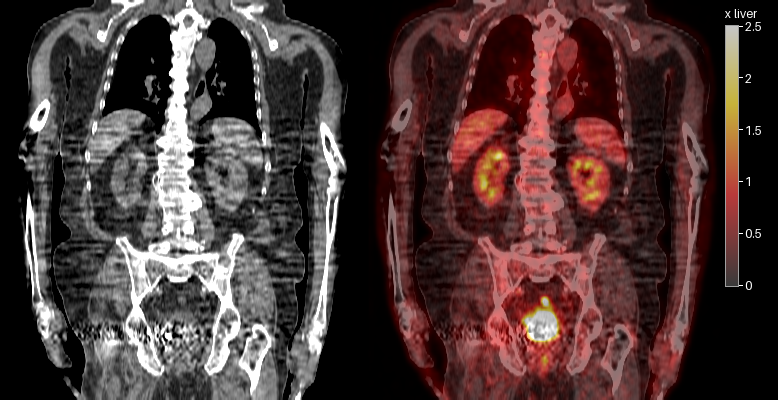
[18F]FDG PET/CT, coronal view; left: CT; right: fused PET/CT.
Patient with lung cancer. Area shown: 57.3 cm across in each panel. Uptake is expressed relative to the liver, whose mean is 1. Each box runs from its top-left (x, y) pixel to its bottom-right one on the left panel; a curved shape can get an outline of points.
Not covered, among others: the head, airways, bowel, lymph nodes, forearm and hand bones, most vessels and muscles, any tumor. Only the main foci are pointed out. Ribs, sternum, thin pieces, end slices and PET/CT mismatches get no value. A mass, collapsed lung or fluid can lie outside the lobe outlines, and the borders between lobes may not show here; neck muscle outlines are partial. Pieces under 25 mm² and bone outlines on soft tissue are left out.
The plane lies in the back part of the trunk.
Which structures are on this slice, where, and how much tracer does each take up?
Left kidney, (204, 156) to (248, 211), mean uptake 1.1 times the liver's. Right kidney (111, 147) to (146, 208): mean uptake 1.3 times the liver's. Liver (90, 109) to (145, 171): mean uptake on this slice 1.0 times the whole liver's mean. Left lower lobe, (200, 53) to (260, 133) and (217, 84) to (219, 90), mean uptake 0.3 times the liver's. Right lower lobe, outline (166, 59) (170, 59) (170, 68) (167, 72) (170, 78) (167, 84) (170, 93) (165, 100) (163, 121) (159, 130) (157, 130) (154, 119) (147, 115) (146, 111) (142, 111) (141, 108) (133, 108) (132, 105) (112, 108) (111, 111) (106, 111) (105, 115) (103, 115) (103, 109) (110, 91) (122, 91) (123, 87) (134, 87) (135, 84) (140, 83) (146, 72) (149, 72) (149, 74) (146, 74) (142, 80) (147, 96) (142, 96) (141, 99) (145, 100) (146, 103) (154, 103) (156, 106) (161, 97) (157, 96) (156, 93) (153, 96) (152, 94) (154, 87) (156, 87) (157, 91) (162, 90) (160, 78) (163, 75) (152, 74) (152, 72) (157, 66) (162, 66), mean uptake 0.3 times the liver's. The right middle lobe is at (112, 75) to (141, 90). Left upper lobe (209, 19) to (250, 68): mean uptake 0.2 times the liver's. Right upper lobe, (116, 16) to (171, 77), mean uptake 0.3 times the liver's. The spleen is at (212, 119) to (263, 168), mean uptake 0.8 times the liver's. Aorta, (196, 37) to (215, 71) and (190, 97) to (211, 118), mean uptake 0.7 times the liver's. Left deep back muscles (194, 0) to (209, 11): mean uptake 0.3 times the liver's. Right deep back muscles at (167, 0) to (183, 11). Right gluteus maximus at (95, 306) to (108, 330) and (110, 378) to (118, 396). Left gluteus medius, (235, 247) to (274, 321), mean uptake 0.3 times the liver's. The right gluteus medius is at (94, 247) to (126, 305), mean uptake 0.3 times the liver's. Left psoas outline (194, 184) (197, 190) (203, 194) (204, 205) (212, 225) (213, 236) (211, 240) (204, 236) (198, 224) (197, 212) (201, 208) (202, 200) (195, 190): mean uptake 0.3 times the liver's. The right psoas is at (143, 194) to (157, 240), mean uptake 0.2 times the liver's. The left ilium, acetabulum and ischium are at (204, 234) to (243, 374), mean uptake 0.5 times the liver's. The right hip bone is at outline (116, 237) (126, 237) (127, 243) (133, 250) (136, 250) (137, 253) (143, 253) (141, 268) (148, 290) (141, 297) (138, 305) (147, 327) (150, 328) (153, 334) (153, 349) (159, 365) (163, 366) (161, 374) (151, 374) (150, 371) (143, 368) (137, 355) (138, 347) (134, 346) (133, 343) (129, 343) (130, 337) (124, 330) (128, 316) (133, 308) (132, 281) (122, 250) (117, 246), mean uptake 0.7 times the liver's. Sacrum (142, 253) to (216, 290): mean uptake 0.5 times the liver's. Left femur (239, 325) to (270, 396): mean uptake 0.2 times the liver's. Left humerus, (321, 122) to (342, 186), mean uptake 0.2 times the liver's. Right humerus at (30, 100) to (49, 130). The left scapula is at outline (232, 6) (238, 6) (239, 9) (246, 9) (247, 6) (261, 6) (261, 11) (254, 11) (252, 18) (265, 25) (265, 30) (270, 40) (276, 41) (276, 49) (270, 49) (268, 37) (260, 24) (257, 24) (256, 21) (250, 21) (245, 15) (240, 15) (240, 12) (236, 11). The right scapula is at outline (112, 0) (128, 0) (129, 3) (133, 3) (134, 0) (142, 0) (142, 2) (139, 5) (130, 5) (123, 12) (123, 15) (113, 18) (104, 37) (104, 43) (100, 43) (97, 36) (98, 31) (106, 31) (108, 22) (111, 21) (113, 16) (117, 16) (118, 12) (121, 12) (123, 8) (121, 2) (112, 2). Vertebrae (parts of 17 levels) (186, 0) to (192, 8) and (178, 9) to (200, 18) and (176, 16) to (201, 36) and (174, 37) to (194, 49) and (174, 47) to (192, 61) and (171, 62) to (189, 74) and (173, 75) to (186, 86) and (173, 87) to (186, 99) and (169, 100) to (185, 111) and (167, 112) to (186, 127) and (163, 128) to (189, 143) and (160, 144) to (189, 161) and (159, 162) to (189, 180) and (159, 181) to (189, 199) and (161, 203) to (194, 221) and (162, 222) to (193, 236) and (184, 241) to (203, 252) and (149, 244) to (169, 252): mean uptake 0.7 times the liver's. Right ribs at (167, 16) to (175, 24) and (127, 19) to (136, 27) and (117, 34) to (123, 43) and (111, 53) to (115, 61) and (108, 69) to (112, 74) and (104, 81) to (109, 90) and (100, 100) to (104, 108) and (92, 122) to (96, 133) and (85, 150) to (88, 161) and (86, 181) to (89, 190). Left ribs: (202, 19) to (208, 27) and (242, 31) to (249, 40) and (198, 34) to (200, 40) and (252, 50) to (256, 58) and (254, 66) to (258, 71) and (254, 78) to (258, 83) and (255, 91) to (259, 102) and (257, 109) to (260, 121) and (262, 131) to (265, 143) and (266, 162) to (270, 171) and (262, 187) to (265, 193).
On PET there is increased uptake at (122, 181) to (123, 186) and (134, 153) to (137, 158), in or next to the right kidney (brightest of these: peak uptake 2.2 times the liver's mean).
There is increased uptake at (162, 309) to (194, 340) and (180, 297) to (186, 305) (brightest of these: peak above 2.5 times the liver's mean, the top of the scale).